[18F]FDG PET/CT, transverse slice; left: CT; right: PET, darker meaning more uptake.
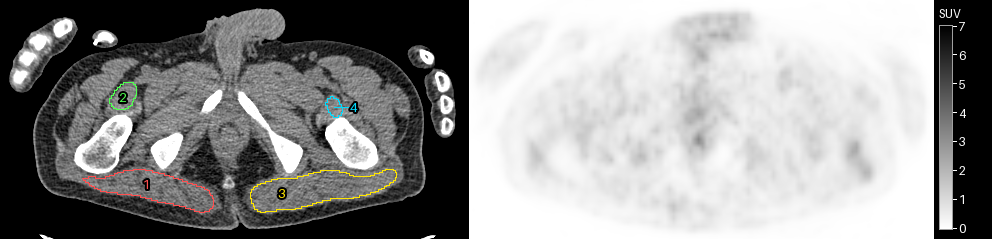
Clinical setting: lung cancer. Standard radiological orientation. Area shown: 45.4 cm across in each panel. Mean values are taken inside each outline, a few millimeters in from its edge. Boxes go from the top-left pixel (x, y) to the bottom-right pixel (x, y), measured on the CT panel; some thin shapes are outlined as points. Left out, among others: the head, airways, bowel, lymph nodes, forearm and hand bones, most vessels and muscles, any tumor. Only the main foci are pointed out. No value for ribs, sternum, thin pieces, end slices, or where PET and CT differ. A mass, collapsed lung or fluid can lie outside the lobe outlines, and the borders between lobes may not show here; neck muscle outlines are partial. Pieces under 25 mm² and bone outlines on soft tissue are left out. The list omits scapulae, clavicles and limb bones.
Pelvic level.
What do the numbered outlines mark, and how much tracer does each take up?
1: right gluteus maximus, SUVmean 0.7
2: right iliopsoas, SUVmean 0.6
3: left gluteus maximus, SUVmean 0.6
4: left iliopsoas, SUVmean 0.7
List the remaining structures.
Left hip bone: outline (238, 92) (250, 98) (275, 134) (302, 149) (299, 163) (291, 173) (284, 170) (272, 141) (244, 110); SUVmean 1.2
Right hip bone: (151, 134) to (182, 168) and (201, 91) to (220, 113); SUVmean 1.2
Coccyx or lowest sacrum: (224, 181) to (231, 186)